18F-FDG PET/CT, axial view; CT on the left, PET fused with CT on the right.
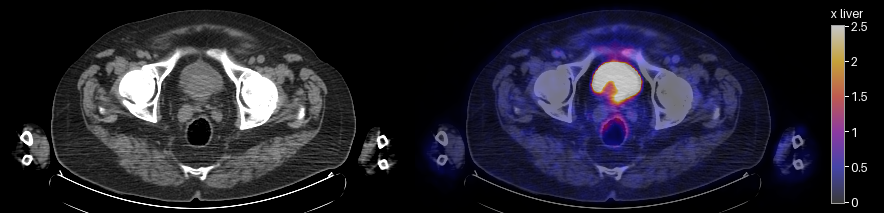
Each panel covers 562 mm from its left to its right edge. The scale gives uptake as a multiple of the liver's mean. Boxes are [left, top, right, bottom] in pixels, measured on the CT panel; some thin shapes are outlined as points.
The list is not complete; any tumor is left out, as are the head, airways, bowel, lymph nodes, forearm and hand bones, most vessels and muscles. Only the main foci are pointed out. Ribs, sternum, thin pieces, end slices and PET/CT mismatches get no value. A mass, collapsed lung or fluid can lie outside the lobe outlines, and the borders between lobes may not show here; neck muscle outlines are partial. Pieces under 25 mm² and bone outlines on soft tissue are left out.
The slice passes through the pelvis.
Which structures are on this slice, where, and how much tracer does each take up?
| Structure | Location | Uptake |
|---|---|---|
| bladder | [180, 60, 222, 99] | peak above the display maximum of 2.5 x liver |
| left femoral artery | [257, 55, 264, 62] | - |
| right femoral artery | [137, 50, 143, 57] | - |
| left femoral vein | [248, 57, 255, 63] | - |
| right femoral vein | [144, 52, 150, 59] | - |
| left gluteus maximus | [208, 131, 311, 186] | about 0.2 x liver |
| right gluteus maximus | [94, 127, 178, 185] | about 0.3 x liver |
| left gluteus medius | [294, 102, 318, 127] | - |
| right gluteus medius | [82, 90, 107, 123] | about 0.3 x liver |
| right gluteus minimus | [102, 98, 121, 112] | - |
| left iliopsoas muscle | [261, 65, 288, 81] | about 0.2 x liver |
| right iliopsoas muscle | [114, 58, 136, 69] | - |
| left iliac bone, acetabulum and superior pubic ramus | [227, 61, 275, 129] | about 0.2 x liver |
| right iliac bone, acetabulum and superior pubic ramus | outline 175,55 171,69 160,82 155,108 156,120 152,122 134,115 127,103 142,99 149,87 149,81 142,72 142,67 165,62 | about 0.2 x liver |
| sacrum | outline 178,164 193,169 206,168 219,164 214,170 210,169 204,178 201,178 201,173 195,174 188,171 185,172 | - |
| left femur | [242, 75, 278, 110] and [298, 109, 302, 118] | about 0.1 x liver |
| right femur | [118, 70, 154, 104] | about 0.2 x liver |